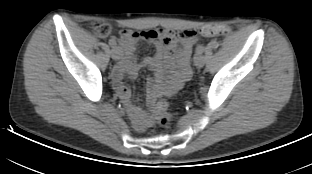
Axial CT, soft-tissue window.
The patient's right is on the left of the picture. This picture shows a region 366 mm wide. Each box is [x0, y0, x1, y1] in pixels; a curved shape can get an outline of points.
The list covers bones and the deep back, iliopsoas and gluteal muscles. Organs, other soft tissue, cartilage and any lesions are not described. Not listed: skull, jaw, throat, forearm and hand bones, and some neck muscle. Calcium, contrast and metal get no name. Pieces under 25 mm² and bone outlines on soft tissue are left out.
Pelvic level.
Structures:
- Left ilium: outline 258,30 263,32 262,45 251,69 232,87 223,101 209,111 208,93 215,75 243,49 251,35 and [200, 117, 207, 128]
- Right ilium: outline 54,15 60,17 77,50 99,71 101,93 97,100 86,95 64,62
- Sacrum: [123, 128, 193, 154]
- Left gluteus maximus: outline 264,102 276,104 275,114 267,123 230,134 199,149 189,146 194,139 224,118
- Right gluteus maximus: outline 30,90 55,98 105,125 119,138 121,147 113,148 85,132 46,118 36,109
- Left gluteus medius: outline 279,39 285,43 290,55 290,78 285,95 278,100 252,101 227,110 228,104 243,86 275,63
- Right gluteus medius: outline 38,32 42,35 43,54 49,69 87,107 86,110 62,96 46,95 29,88 25,72 26,55 33,35
- Left gluteus minimus: outline 268,35 274,35 278,39 272,62 257,76 235,89 236,84 259,60
- Right gluteus minimus: outline 48,25 52,27 58,55 75,79 79,90 65,81 50,63 44,46 44,33
- Left iliopsoas: [202, 25, 255, 70]
- Right iliopsoas: [67, 23, 107, 67]